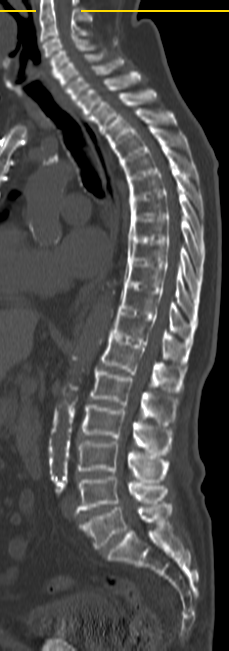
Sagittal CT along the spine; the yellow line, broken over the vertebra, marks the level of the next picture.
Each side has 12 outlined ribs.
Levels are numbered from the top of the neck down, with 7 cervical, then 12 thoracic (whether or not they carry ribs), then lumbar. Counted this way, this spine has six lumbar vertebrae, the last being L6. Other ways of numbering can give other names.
The slice is at C2.
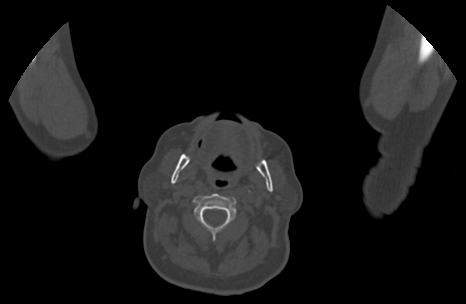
CT, axial slice, bone window.
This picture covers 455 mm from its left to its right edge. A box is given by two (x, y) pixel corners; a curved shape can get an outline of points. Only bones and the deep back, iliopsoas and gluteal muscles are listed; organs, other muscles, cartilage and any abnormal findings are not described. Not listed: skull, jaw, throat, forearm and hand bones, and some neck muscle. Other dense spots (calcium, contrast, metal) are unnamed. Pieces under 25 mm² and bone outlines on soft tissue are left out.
C2 vertebra: (192, 193)-(236, 240). The left humerus is at (418, 46)-(427, 64).